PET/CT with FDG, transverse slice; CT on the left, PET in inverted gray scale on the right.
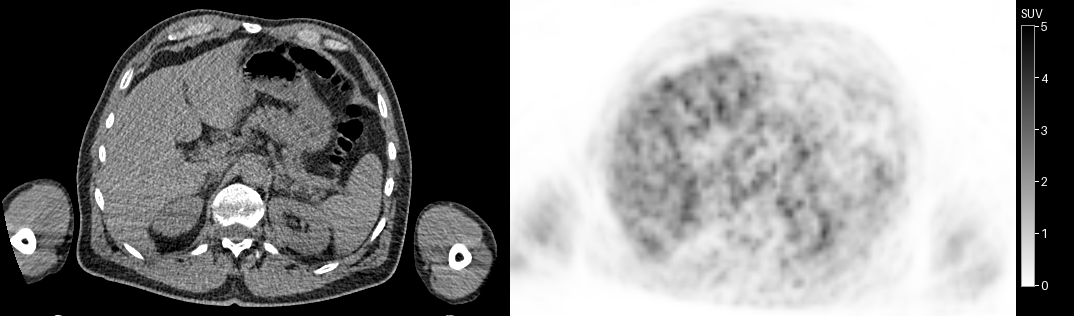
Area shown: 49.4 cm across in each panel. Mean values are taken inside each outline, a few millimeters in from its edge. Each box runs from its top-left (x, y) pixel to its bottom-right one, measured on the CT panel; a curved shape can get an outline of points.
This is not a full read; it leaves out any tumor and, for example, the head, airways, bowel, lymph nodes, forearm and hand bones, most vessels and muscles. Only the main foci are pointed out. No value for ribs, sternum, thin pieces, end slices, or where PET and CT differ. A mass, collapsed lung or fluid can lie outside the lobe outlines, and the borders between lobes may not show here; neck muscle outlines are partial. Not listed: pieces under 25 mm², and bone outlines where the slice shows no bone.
The slice passes through the abdomen.
Structures:
Left adrenal gland: (274, 175) to (291, 192)
Right adrenal gland: (204, 172) to (220, 188)
Left kidney: (269, 196) to (330, 252); SUVmean 2.1, similar to the liver
Right kidney: (152, 196) to (202, 237); SUVmean 2.0, similar to the liver
Liver: (101, 39) to (245, 252); SUVmean 2.0
Pancreas: outline (264, 106) (287, 112) (297, 138) (299, 165) (306, 172) (322, 178) (320, 183) (325, 186) (316, 187) (316, 191) (322, 194) (298, 189) (295, 185) (284, 165) (286, 153) (291, 151) (288, 143) (265, 129) (244, 128) (251, 113); SUVmean 1.7, similar to the liver
Spleen: (318, 153) to (382, 252); SUVmean 1.3, below the liver
Stomach: (238, 50) to (331, 151); SUVmean 0.9, below the liver
Aorta: (241, 159) to (268, 185); SUVmean 2.0, similar to the liver
Inferior vena cava: (209, 156) to (230, 172)
Portal and splenic vein: (200, 141) to (228, 155)
Left deep back muscles: (241, 253) to (311, 292); SUVmean 0.9
Right deep back muscles: (154, 252) to (230, 288); SUVmean 0.8
Left humerus: (449, 243) to (470, 269); SUVmean 0.5
Right humerus: (11, 227) to (35, 254); SUVmean 1.0
Sternum: (245, 24) to (259, 32)
Vertebrae (parts of two levels): (214, 184) to (260, 205) and (221, 213) to (260, 226) and (223, 239) to (250, 255); SUVmean 2.1
Right ribs: (121, 69) to (133, 88) and (106, 113) to (113, 126) and (100, 146) to (103, 160) and (95, 189) to (102, 208) and (124, 244) to (140, 257) and (191, 245) to (207, 254)
Left ribs: (378, 93) to (385, 115) and (389, 143) to (394, 158) and (386, 178) to (393, 194) and (372, 218) to (385, 238) and (264, 243) to (277, 252) and (315, 263) to (337, 272)